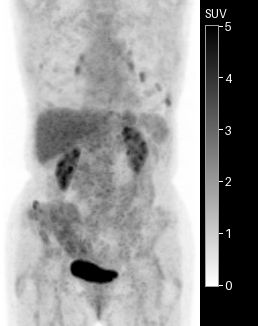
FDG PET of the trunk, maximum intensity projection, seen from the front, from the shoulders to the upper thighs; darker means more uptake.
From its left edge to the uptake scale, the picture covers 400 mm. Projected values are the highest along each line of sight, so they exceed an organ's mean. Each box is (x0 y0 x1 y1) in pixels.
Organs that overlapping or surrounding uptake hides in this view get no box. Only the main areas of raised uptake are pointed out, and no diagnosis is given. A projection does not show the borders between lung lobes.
[{"structure": "liver", "location": "(34 108 120 186)", "uptake": "projected value about SUV 2.8"}, {"structure": "spleen", "location": "(120 111 167 152)", "uptake": "projected value about SUV 1.9"}, {"structure": "left kidney", "location": "(117 122 152 188)", "uptake": "peak SUV 4.6 in this picture"}, {"structure": "right kidney", "location": "(48 161 77 200)", "uptake": "peak SUV 4.9 in this picture"}, {"structure": "urinary bladder", "location": "(68 259 118 285)", "uptake": "peak above SUV 5, the top of the scale"}]